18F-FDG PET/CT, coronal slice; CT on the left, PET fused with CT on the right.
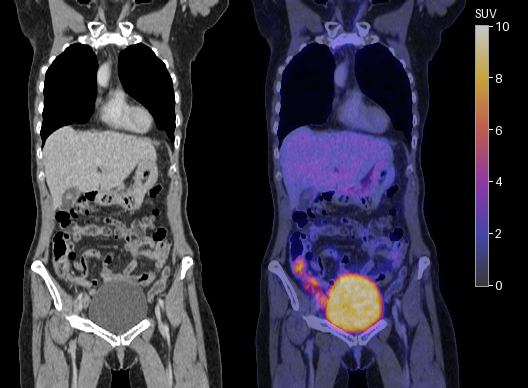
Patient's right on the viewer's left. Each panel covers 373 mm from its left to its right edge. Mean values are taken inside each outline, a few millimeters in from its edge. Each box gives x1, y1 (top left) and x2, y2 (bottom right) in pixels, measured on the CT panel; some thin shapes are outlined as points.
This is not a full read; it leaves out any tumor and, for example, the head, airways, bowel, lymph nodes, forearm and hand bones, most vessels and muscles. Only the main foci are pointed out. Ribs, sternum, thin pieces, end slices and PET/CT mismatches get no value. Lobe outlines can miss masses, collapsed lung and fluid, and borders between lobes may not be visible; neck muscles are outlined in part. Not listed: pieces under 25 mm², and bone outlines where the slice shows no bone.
The plane lies in the front part of the trunk.
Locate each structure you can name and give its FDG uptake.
The urinary bladder is at x1=88 y1=285 x2=146 y2=333, peak over SUV 10, where the scale ends. Gallbladder x1=60 y1=187 x2=79 y2=209: SUVmean about 1.6. Liver x1=42 y1=126 x2=155 y2=209: SUVmean about 2.5. The left lower lobe is at x1=169 y1=131 x2=173 y2=138. Right lower lobe: x1=40 y1=118 x2=70 y2=143. Right middle lobe x1=42 y1=86 x2=95 y2=123: SUVmean about 0.4. Left upper lobe, x1=118 y1=43 x2=174 y2=134, SUVmean about 0.4. The right upper lobe is at x1=45 y1=43 x2=96 y2=93, SUVmean about 0.4. Pancreas: x1=116 y1=182 x2=124 y2=190. Stomach x1=94 y1=157 x2=157 y2=209: SUVmean about 1.9. The myocardium is at x1=129 y1=105 x2=154 y2=132. Left ventricle x1=135 y1=109 x2=150 y2=128: SUVmean about 1.3. Right ventricle x1=101 y1=90 x2=141 y2=132: SUVmean about 1.4. Aorta: x1=97 y1=62 x2=109 y2=87. The left external iliac or femoral artery is at x1=158 y1=298 x2=162 y2=306. The left femoral artery is at x1=165 y1=324 x2=167 y2=331. Right iliac artery at x1=77 y1=292 x2=82 y2=299. Left external iliac or femoral vein at x1=154 y1=304 x2=162 y2=329. Right external iliac or femoral vein: x1=77 y1=300 x2=82 y2=310. The right gluteus medius is at x1=32 y1=287 x2=39 y2=308. Right gluteus minimus x1=37 y1=276 x2=49 y2=308: SUVmean about 0.9. The left iliopsoas is at x1=165 y1=270 x2=182 y2=325, SUVmean about 0.9. The right iliopsoas is at x1=52 y1=281 x2=75 y2=314 and x1=51 y1=330 x2=69 y2=344, SUVmean about 1.0. The left pubic bone is at x1=121 y1=319 x2=148 y2=344, SUVmean about 2.2. Left ilium, x1=181 y1=257 x2=192 y2=278, SUVmean about 1.4. Right acetabulum and pubic bone, outline 65,315 66,317 77,315 82,319 87,319 88,321 93,322 99,328 103,328 106,332 109,332 113,336 119,337 119,344 112,346 105,338 96,335 92,331 85,331 84,329 73,327 71,325 71,322 68,318 66,318, SUVmean about 1.6. Right ilium outline 34,261 41,262 58,292 59,310 54,305 54,298 45,279 31,269 31,264: SUVmean about 1.2. Left clavicle x1=119 y1=22 x2=131 y2=36: SUVmean about 1.3. Right clavicle x1=88 y1=22 x2=102 y2=36: SUVmean about 1.1. The sternum is at x1=95 y1=32 x2=126 y2=48. The right ribs are at x1=79 y1=37 x2=85 y2=42 and x1=62 y1=45 x2=68 y2=50 and x1=49 y1=56 x2=55 y2=63 and x1=41 y1=67 x2=46 y2=74 and x1=40 y1=82 x2=42 y2=91 and x1=38 y1=103 x2=42 y2=113 and x1=37 y1=122 x2=39 y2=132 and x1=37 y1=148 x2=40 y2=156 and x1=38 y1=171 x2=42 y2=177. Left ribs: x1=135 y1=34 x2=140 y2=42 and x1=151 y1=47 x2=157 y2=55 and x1=162 y1=60 x2=167 y2=66 and x1=171 y1=73 x2=174 y2=83 and x1=175 y1=94 x2=178 y2=102 and x1=176 y1=116 x2=178 y2=125 and x1=175 y1=137 x2=178 y2=147 and x1=170 y1=163 x2=175 y2=170.
Increased uptake in or close to the urinary bladder lies at x1=71 y1=272 x2=144 y2=333; peak over SUV 10, where the scale ends.
There is increased uptake outside the named organs at x1=56 y1=259 x2=66 y2=275 (peak SUV 8.0 in this picture). Uptake is also increased at x1=66 y1=276 x2=78 y2=290 (peak SUV 7.0 in this picture).